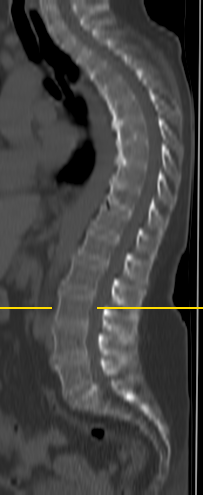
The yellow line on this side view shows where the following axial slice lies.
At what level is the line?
Level: L3.
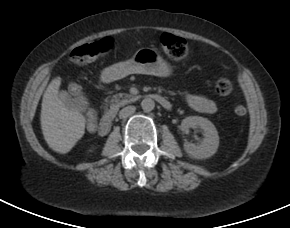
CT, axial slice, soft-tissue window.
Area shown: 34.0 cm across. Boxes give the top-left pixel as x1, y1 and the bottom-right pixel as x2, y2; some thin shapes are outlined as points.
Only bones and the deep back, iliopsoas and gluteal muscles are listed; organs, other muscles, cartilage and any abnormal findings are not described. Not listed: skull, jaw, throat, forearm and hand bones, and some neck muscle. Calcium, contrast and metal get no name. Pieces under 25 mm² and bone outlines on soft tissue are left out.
Part of L2: x1=138 y1=172 x2=145 y2=185 and x1=127 y1=156 x2=134 y2=167 and x1=145 y1=158 x2=152 y2=166. L3: x1=115 y1=116 x2=173 y2=167. The left paraspinal muscles are at x1=147 y1=162 x2=195 y2=191. The right paraspinal muscles are at x1=90 y1=164 x2=135 y2=189. Left psoas muscle at x1=161 y1=126 x2=179 y2=154. The right psoas muscle is at x1=103 y1=128 x2=119 y2=155.